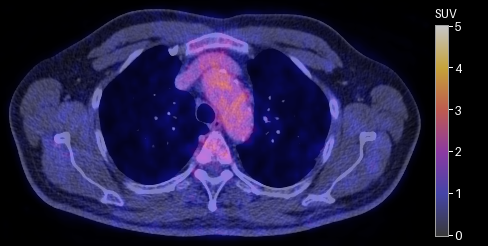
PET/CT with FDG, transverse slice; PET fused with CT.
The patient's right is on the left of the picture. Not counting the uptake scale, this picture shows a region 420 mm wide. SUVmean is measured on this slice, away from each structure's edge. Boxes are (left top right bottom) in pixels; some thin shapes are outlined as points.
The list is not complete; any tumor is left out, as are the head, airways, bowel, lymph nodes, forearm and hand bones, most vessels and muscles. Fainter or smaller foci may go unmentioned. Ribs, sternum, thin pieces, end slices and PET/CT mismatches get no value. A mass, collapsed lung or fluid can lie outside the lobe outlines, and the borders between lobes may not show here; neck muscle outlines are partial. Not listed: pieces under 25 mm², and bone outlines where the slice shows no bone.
Chest.
Left lower lobe (239 149 313 186): SUVmean 0.5. Left upper lobe, (239 52 329 160), SUVmean 0.6. Right upper lobe (100 47 207 183): SUVmean 0.5. Aorta, (203 68 252 140), SUVmean 2.2. The left deep back muscles are at (220 185 252 209), SUVmean 0.8. The right deep back muscles are at (174 184 205 208), SUVmean 0.9. Left scapula: outline 362,132 374,132 375,137 363,145 359,162 332,187 330,194 333,201 314,200 304,203 303,200 309,194 319,195 327,191 357,160. Right scapula outline 63,132 69,134 73,159 83,173 95,183 117,193 122,203 101,200 102,190 73,165 67,146 55,141 54,137: SUVmean 0.9. Sternum: (185 33 247 54). Vertebrae (parts of two levels), (199 132 230 163) and outline 196,172 204,172 210,178 216,178 222,173 232,173 232,177 222,184 216,195 215,209 208,208 210,195 203,182 194,175 and (177 181 189 188) and (237 182 250 191), SUVmean 1.8. Right ribs: (119 50 141 72) and (93 88 101 107) and (96 132 107 160) and outline 193,161 192,170 169,191 139,192 128,186 129,182 155,185 169,181 185,172. The left ribs are at (291 58 310 77) and (330 99 338 118) and (323 139 332 161) and outline 233,163 241,173 268,187 281,189 303,181 309,184 289,197 260,194 236,175 232,169.